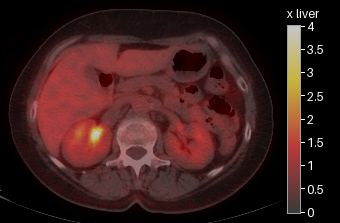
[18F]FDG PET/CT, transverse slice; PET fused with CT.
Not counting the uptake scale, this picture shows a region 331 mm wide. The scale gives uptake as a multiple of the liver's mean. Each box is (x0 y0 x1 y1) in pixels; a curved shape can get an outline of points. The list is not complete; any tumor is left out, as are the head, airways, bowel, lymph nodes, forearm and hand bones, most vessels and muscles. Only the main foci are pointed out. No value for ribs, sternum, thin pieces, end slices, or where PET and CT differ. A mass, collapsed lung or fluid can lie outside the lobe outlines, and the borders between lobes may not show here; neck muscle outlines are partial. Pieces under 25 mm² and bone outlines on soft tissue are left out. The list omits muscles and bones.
Abdominal level.
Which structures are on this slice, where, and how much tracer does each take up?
Structures:
Gallbladder: (85 65 96 79)
Left kidney: (165 124 213 168); mean uptake 1.1 times the liver's
Right kidney: (62 120 111 166); mean uptake 1.3 times the liver's
Liver: outline 94,43 116,43 118,59 126,50 166,50 170,46 177,46 178,49 166,67 150,73 123,76 113,70 108,72 86,65 84,74 98,84 103,106 95,114 74,122 59,142 57,154 51,154 42,140 37,122 42,89 55,66 73,47; mean uptake on this slice 1.0 times the whole liver's mean
Pancreas: (118 75 173 92); mean uptake 0.6 times the liver's
Stomach: (168 47 209 81); mean uptake 0.3 times the liver's
Aorta: (132 97 149 114); mean uptake 0.7 times the liver's
Inferior vena cava: (113 97 125 108)
On PET there is increased uptake at (90 127 103 144), in or next to the right kidney (peak above 4 times the liver's mean, the top of the scale).